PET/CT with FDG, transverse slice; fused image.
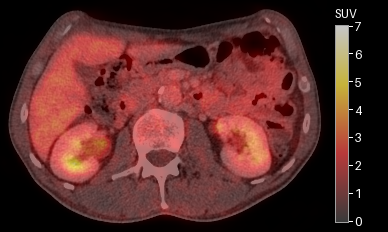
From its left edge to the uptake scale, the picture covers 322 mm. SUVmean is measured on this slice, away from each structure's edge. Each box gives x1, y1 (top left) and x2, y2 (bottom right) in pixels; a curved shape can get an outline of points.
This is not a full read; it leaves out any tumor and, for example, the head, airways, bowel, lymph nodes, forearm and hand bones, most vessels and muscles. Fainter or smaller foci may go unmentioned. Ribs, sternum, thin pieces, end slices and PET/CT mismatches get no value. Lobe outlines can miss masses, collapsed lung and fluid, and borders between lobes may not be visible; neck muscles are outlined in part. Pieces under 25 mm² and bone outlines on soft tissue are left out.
Abdomen.
The gallbladder is at x1=73 y1=62 x2=97 y2=82, SUVmean 1.3. Left kidney x1=216 y1=116 x2=270 y2=176: SUVmean 2.8. The right kidney is at x1=50 y1=123 x2=98 y2=181, SUVmean 2.8. The liver is at x1=30 y1=36 x2=124 y2=158 and x1=128 y1=45 x2=183 y2=61, SUVmean 2.6. The pancreas is at x1=127 y1=70 x2=169 y2=92, SUVmean 1.8. Stomach, x1=138 y1=45 x2=213 y2=72, SUVmean 0.7. The aorta is at x1=159 y1=85 x2=181 y2=107, SUVmean 2.1. Inferior vena cava, x1=128 y1=96 x2=152 y2=110, SUVmean 1.8. The left deep back muscles are at x1=168 y1=171 x2=243 y2=212, SUVmean 0.9. Right deep back muscles x1=79 y1=179 x2=158 y2=215: SUVmean 0.8. Left psoas x1=188 y1=121 x2=212 y2=160: SUVmean 1.0. The right psoas is at x1=112 y1=131 x2=131 y2=167, SUVmean 1.0. Vertebra, outline 150,110 175,114 183,123 183,141 177,150 151,149 144,153 144,158 156,168 178,159 177,173 168,173 164,179 166,207 162,207 158,179 152,173 142,175 143,166 138,168 138,172 113,178 114,174 138,164 133,128 139,117, SUVmean 2.0. Right ribs: x1=21 y1=103 x2=27 y2=121 and x1=30 y1=153 x2=40 y2=166 and x1=64 y1=183 x2=72 y2=189. The left ribs are at x1=304 y1=114 x2=309 y2=132 and x1=282 y1=159 x2=294 y2=170 and x1=251 y1=179 x2=263 y2=182.
On PET there is increased uptake at x1=68 y1=158 x2=80 y2=168, in or next to the right kidney (peak SUV 5.6 in this picture).